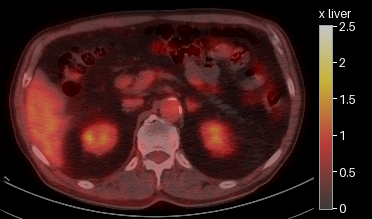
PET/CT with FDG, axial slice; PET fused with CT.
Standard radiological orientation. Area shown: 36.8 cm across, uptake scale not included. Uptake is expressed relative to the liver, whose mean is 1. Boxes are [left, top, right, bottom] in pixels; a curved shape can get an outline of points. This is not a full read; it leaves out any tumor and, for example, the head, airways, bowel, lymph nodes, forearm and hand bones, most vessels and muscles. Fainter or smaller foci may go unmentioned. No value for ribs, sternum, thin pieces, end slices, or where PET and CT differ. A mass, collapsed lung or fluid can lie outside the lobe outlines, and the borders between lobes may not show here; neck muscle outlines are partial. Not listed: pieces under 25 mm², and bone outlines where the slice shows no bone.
Abdomen.
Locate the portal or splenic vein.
At [160, 74, 179, 81].
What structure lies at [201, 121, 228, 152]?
Left kidney, about 1.1 x liver.
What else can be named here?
Aorta: [160, 98, 181, 121]; about 0.8 x liver
Left adrenal: [187, 99, 200, 111]
Right paraspinal muscles: [101, 173, 153, 196]; about 0.3 x liver
Pancreas: [136, 70, 154, 85] and [209, 95, 236, 114]
Left ribs: [288, 78, 293, 94] and [265, 150, 280, 167] and [176, 153, 191, 167] and [219, 181, 235, 187]
IVC: [122, 99, 142, 107]
Right adrenal: [122, 108, 132, 111]
Left paraspinal muscles: [162, 172, 215, 197]; about 0.3 x liver
Right kidney: [82, 123, 117, 154]; about 1.1 x liver
Vertebra: [138, 129, 177, 184]
Right ribs: [23, 74, 30, 85] and [32, 145, 47, 164] and [125, 156, 138, 170] and [78, 181, 92, 188]
Liver: [26, 68, 71, 166]; here 1.0 times the whole liver's mean